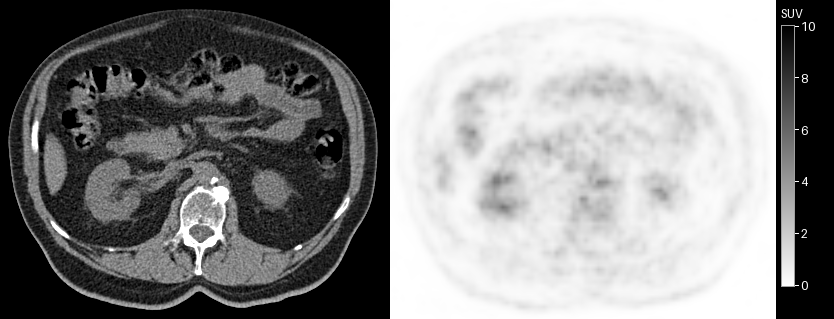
PET/CT with FDG, axial view; left: CT; right: PET, darker meaning more uptake.
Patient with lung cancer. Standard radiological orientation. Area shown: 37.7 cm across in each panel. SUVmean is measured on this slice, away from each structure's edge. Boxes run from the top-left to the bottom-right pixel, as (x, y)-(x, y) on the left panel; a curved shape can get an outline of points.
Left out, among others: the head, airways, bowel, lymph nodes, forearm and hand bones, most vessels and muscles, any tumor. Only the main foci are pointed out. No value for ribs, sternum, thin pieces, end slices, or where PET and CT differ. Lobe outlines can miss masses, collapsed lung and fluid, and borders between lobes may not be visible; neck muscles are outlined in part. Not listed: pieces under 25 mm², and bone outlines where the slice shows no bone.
The slice passes through the abdomen.
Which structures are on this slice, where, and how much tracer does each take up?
Left adrenal gland: (234, 144)-(247, 151). Left kidney (252, 171)-(291, 208): SUVmean about 2.6. Right kidney (84, 158)-(139, 220): SUVmean about 3.0. Liver, (43, 134)-(66, 194), SUVmean about 1.8. Pancreas, (138, 129)-(183, 159), SUVmean about 2.2. Aorta (194, 161)-(217, 182): SUVmean about 2.5. Inferior vena cava at (164, 161)-(179, 173). The left deep back muscles are at (204, 246)-(284, 283), SUVmean about 0.9. Right deep back muscles, (104, 249)-(191, 280), SUVmean about 0.9. Left psoas at (229, 221)-(234, 230). Right psoas: (166, 207)-(174, 226). Vertebra, (172, 186)-(228, 274), SUVmean about 2.4. The right ribs are at (32, 126)-(37, 148) and (51, 221)-(68, 237). The left rib is at (335, 197)-(348, 217).
On PET there is increased uptake at (101, 175)-(112, 187), (106, 203)-(119, 211) and (114, 177)-(119, 181), in or next to the right kidney (brightest of these: peak SUV 5.4 in this picture).